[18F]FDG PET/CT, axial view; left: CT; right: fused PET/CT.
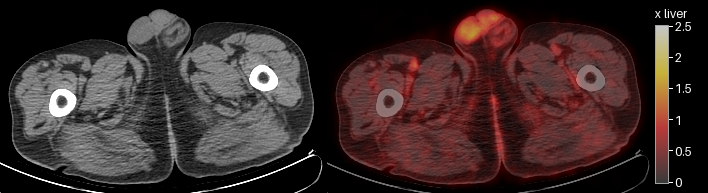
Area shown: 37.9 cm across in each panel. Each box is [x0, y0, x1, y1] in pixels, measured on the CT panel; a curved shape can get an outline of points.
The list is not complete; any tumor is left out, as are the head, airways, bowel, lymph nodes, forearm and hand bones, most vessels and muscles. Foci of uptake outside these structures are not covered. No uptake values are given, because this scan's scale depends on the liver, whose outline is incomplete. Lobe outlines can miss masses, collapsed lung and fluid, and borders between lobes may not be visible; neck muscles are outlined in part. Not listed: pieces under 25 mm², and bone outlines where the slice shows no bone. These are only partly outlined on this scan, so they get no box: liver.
Upper thighs.
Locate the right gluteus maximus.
At [58, 126, 151, 173].
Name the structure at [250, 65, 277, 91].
Left femur.
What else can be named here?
Left gluteus maximus: [199, 105, 282, 162]
Right femur: [49, 88, 75, 116]